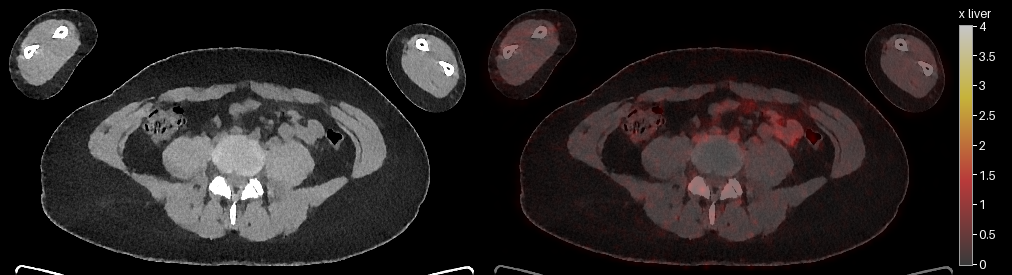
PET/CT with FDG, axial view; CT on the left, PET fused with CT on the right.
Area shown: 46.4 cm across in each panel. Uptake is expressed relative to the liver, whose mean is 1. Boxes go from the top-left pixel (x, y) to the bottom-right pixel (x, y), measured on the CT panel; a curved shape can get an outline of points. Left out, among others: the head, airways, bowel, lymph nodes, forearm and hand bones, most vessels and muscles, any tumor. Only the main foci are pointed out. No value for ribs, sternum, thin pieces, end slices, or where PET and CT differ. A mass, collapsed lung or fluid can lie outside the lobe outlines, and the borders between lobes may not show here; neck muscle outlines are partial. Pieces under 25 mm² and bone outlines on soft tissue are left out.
Abdominal level.
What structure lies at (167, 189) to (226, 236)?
Right deep back muscles, mean uptake 0.2 times the liver's.
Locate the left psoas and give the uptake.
At (267, 140) to (310, 183); mean uptake 0.2 times the liver's.
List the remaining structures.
Left common iliac artery: (251, 129) to (260, 139)
Vertebrae (parts of two levels): (208, 177) to (222, 191) and (249, 180) to (262, 194) and (214, 183) to (228, 196) and (243, 185) to (258, 198) and (229, 205) to (234, 222)
Left deep back muscles: (241, 194) to (306, 239); mean uptake 0.2 times the liver's
Right common iliac vein: (219, 134) to (226, 137)
Right common iliac artery: (231, 126) to (241, 134)
Right psoas: (165, 137) to (210, 177); mean uptake 0.2 times the liver's